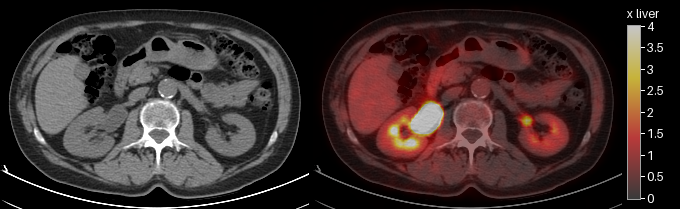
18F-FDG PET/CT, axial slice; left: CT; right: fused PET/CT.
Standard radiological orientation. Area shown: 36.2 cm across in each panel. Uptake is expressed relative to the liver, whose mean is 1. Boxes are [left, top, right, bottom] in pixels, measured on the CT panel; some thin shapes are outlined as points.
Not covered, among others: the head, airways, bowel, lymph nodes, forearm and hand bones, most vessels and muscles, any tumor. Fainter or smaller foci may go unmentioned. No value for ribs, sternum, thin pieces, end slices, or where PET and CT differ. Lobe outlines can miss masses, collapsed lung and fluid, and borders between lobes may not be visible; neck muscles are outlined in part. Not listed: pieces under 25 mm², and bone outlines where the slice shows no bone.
The slice passes through the abdomen.
| Structure | Location | Uptake |
|---|---|---|
| gallbladder | [74, 62, 89, 79] | - |
| left kidney | [205, 113, 255, 155] | about 1.2 x liver |
| right kidney | [63, 107, 113, 157] | about 2.2 x liver |
| liver | [35, 55, 84, 134] | here 1.0 times the whole liver's mean |
| pancreas | [128, 62, 150, 85] | about 0.9 x liver |
| stomach with its contents | [129, 36, 216, 67] | about 0.5 x liver |
| aorta | [158, 78, 176, 97] | about 0.7 x liver |
| IVC | [129, 87, 148, 100] | - |
| left paraspinal muscles | [163, 150, 217, 184] | about 0.3 x liver |
| right paraspinal muscles | [97, 151, 154, 182] | about 0.5 x liver |
| left psoas muscle | [179, 111, 191, 140] | about 0.3 x liver |
| right psoas muscle | [124, 112, 138, 140] | about 0.5 x liver |
| vertebra | outline 154,101 168,102 175,107 178,122 173,133 179,142 186,145 178,149 174,146 163,146 159,152 158,164 154,147 126,147 142,138 144,127 140,114 146,104 | about 0.6 x liver |
| right rib | [34, 130, 44, 143] | - |
| left rib | [269, 132, 276, 144] | - |
Increased uptake in or close to the left kidney lies at [209, 116, 218, 125]; up to 3.6 x liver. Increased uptake in or close to the right kidney lies at [75, 100, 130, 150]; peak above the display maximum of 4 x liver.